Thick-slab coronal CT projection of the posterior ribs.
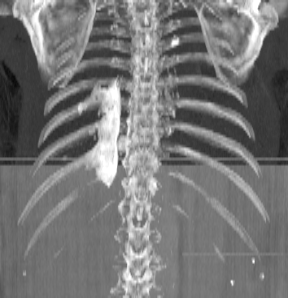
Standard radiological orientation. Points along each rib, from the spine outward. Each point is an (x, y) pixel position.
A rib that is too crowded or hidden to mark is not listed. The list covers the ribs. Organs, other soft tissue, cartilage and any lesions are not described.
Left 1st rib: (189, 1)
Right 2nd rib: (110, 7)
Right 3rd rib: (114, 18) (95, 20)
Right 4th rib: (116, 30) (95, 31)
Left 4th rib: (174, 26) (193, 21)
Right 5th rib: (116, 45) (95, 46)
Left 5th rib: (175, 41) (195, 37)
Right 6th rib: (116, 62) (95, 62)
Left 6th rib: (174, 60) (195, 57)
Right 7th rib: (116, 83) (95, 82) (74, 88)
Left 7th rib: (174, 81) (195, 79) (216, 84)
Right 8th rib: (116, 103) (95, 103) (74, 112)
Left 8th rib: (174, 103) (195, 105) (215, 111)
Right 9th rib: (115, 123) (94, 128) (73, 139)
Left 9th rib: (173, 126) (194, 130) (214, 140)
Right 10th rib: (114, 144) (92, 157) (71, 169)
Left 10th rib: (172, 147) (193, 155) (213, 166)
Right 11th rib: (113, 173) (91, 184) (69, 200)
Left 11th rib: (171, 171) (191, 185) (211, 200)
Right 12th rib: (111, 203) (89, 222) (67, 241)
Left 12th rib: (169, 203) (189, 218) (208, 239)